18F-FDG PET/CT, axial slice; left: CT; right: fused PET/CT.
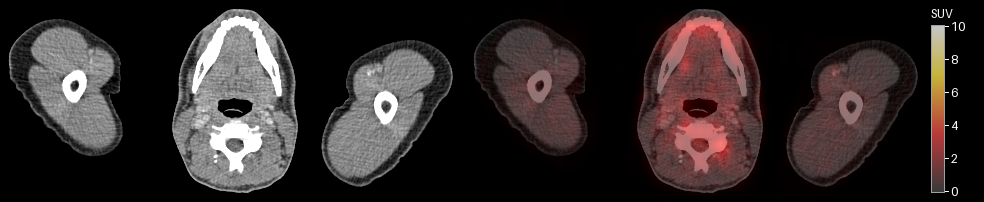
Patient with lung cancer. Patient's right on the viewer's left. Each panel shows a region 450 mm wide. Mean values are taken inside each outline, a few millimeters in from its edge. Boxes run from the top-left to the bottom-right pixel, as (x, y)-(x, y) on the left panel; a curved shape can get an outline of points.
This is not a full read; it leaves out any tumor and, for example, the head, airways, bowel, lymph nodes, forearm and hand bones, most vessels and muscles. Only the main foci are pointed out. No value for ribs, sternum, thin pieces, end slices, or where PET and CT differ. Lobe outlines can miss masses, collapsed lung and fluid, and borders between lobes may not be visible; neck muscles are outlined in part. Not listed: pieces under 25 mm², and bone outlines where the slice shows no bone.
Level of the upper cervical spine.
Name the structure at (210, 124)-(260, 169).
Cervical vertebra, SUVmean about 2.5.
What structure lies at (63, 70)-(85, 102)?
Right humerus, SUVmean about 0.9.
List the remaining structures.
Left humerus: (374, 91)-(396, 124); SUVmean about 0.8
A focus of increased uptake lies at the level of the upper neck, over 4 cm in front of the spine, near the midline, at (212, 22)-(265, 49); peak SUV 3.9 in this picture. There is a focus of increased uptake at the level of the upper neck, left of the midline, next to the spine (peak SUV 3.6 in this picture), at (252, 141)-(263, 158). At the edge of a vertebra, degenerative change or muscle can take up FDG; infection, inflammation or a tumor can look the same.